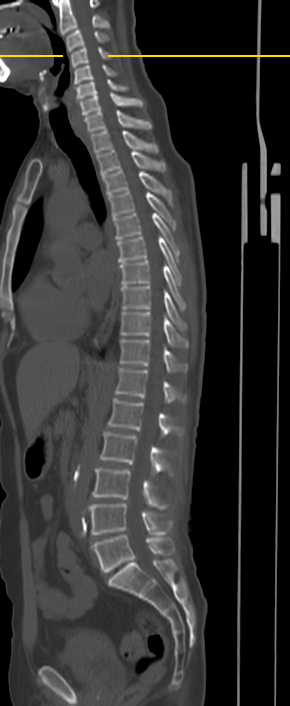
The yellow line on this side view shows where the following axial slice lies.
The slice is at C4.
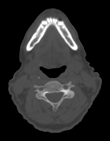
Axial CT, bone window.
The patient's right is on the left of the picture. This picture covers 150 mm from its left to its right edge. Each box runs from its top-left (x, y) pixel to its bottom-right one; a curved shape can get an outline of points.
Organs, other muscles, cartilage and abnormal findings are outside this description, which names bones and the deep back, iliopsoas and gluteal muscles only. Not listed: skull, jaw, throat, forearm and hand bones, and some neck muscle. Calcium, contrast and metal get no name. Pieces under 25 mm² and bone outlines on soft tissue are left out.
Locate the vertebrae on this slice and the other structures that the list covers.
C4 vertebra: (34, 81) to (73, 109)